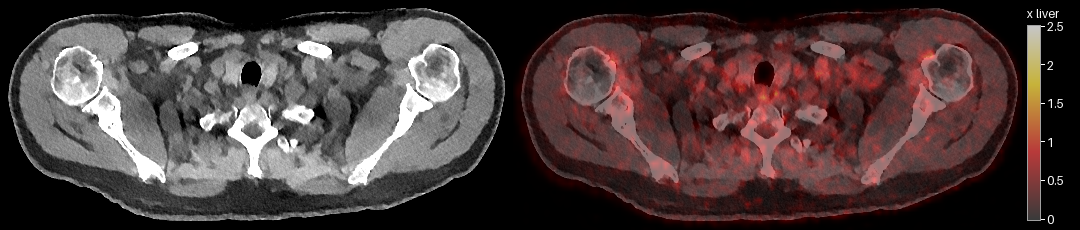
PET/CT with FDG, axial view; CT on the left, PET fused with CT on the right.
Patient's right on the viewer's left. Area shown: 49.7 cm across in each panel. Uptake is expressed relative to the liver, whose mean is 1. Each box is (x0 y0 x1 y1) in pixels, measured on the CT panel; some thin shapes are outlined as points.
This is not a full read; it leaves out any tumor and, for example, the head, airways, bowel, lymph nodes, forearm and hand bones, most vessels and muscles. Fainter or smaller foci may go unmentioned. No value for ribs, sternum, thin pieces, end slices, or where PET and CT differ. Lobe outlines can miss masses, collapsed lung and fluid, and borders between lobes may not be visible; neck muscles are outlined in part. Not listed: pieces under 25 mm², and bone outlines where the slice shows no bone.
Lower neck and top of the chest.
The left thyroid lobe is at (262 61 277 86), mean uptake 0.5 times the liver's. Right thyroid lobe (226 61 241 85): mean uptake 0.5 times the liver's. The left deep back muscles are at (261 144 293 175), mean uptake 0.4 times the liver's. Right deep back muscles, (214 142 247 174), mean uptake 0.5 times the liver's. Left clavicle, (290 40 329 56), mean uptake 0.2 times the liver's. Right clavicle, (170 41 202 59), mean uptake 0.2 times the liver's. The left humerus is at (410 43 458 102), mean uptake 0.2 times the liver's. Right humerus (52 46 103 105): mean uptake 0.2 times the liver's. The left scapula is at outline 408,83 414,84 433,105 419,112 406,132 384,150 363,183 350,182 359,164 374,155 396,131, mean uptake 0.4 times the liver's. Right scapula outline 101,86 108,87 119,103 119,125 123,137 133,149 159,167 162,182 152,177 146,180 129,153 101,128 97,115 81,109: mean uptake 0.3 times the liver's. Vertebrae (parts of two levels), outline 251,105 262,108 270,124 245,124 240,130 246,136 256,139 268,128 277,130 257,153 259,175 248,172 251,166 248,148 228,134 240,111 and (277 136 288 151), mean uptake 0.5 times the liver's. Right rib at outline 234,107 236,109 235,117 224,118 209,129 201,126 200,119 206,115 211,114 216,118 220,118. The left ribs are at (270 105 313 123) and (291 139 297 146).